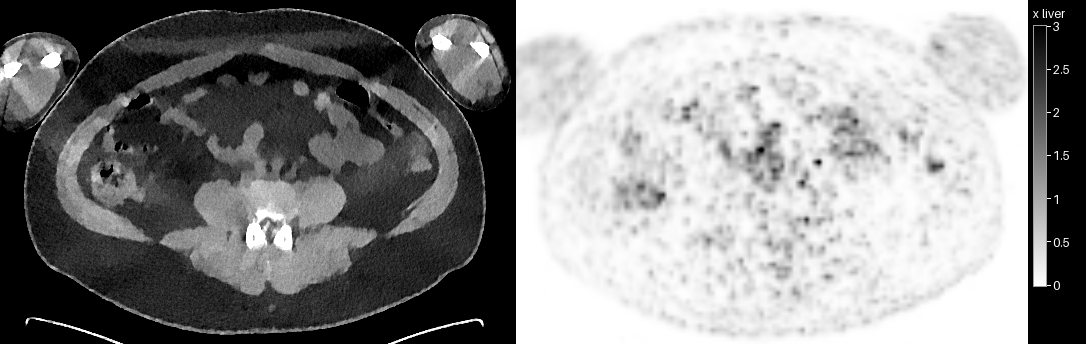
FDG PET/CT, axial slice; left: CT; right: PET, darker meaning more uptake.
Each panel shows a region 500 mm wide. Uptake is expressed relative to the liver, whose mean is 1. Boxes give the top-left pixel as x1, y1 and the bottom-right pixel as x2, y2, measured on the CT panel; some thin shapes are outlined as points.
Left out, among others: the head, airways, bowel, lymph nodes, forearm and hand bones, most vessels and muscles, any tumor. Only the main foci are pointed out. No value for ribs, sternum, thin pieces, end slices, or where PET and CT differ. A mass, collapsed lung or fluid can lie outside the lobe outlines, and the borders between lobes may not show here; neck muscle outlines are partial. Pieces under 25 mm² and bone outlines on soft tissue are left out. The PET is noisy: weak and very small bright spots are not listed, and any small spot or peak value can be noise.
Abdomen.
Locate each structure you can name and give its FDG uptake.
Anatomy and uptake:
- Left common iliac artery: x1=274 y1=159 x2=282 y2=169
- Right common iliac artery: x1=254 y1=161 x2=265 y2=172
- Right common iliac vein: x1=243 y1=173 x2=251 y2=180
- Left deep back muscles: x1=274 y1=235 x2=345 y2=291; mean uptake 0.3 times the liver's
- Right deep back muscles: x1=194 y1=238 x2=262 y2=291; mean uptake 0.3 times the liver's
- Left psoas: x1=301 y1=179 x2=340 y2=221; mean uptake 0.3 times the liver's
- Right psoas: x1=198 y1=181 x2=240 y2=226; mean uptake 0.3 times the liver's
- Vertebrae (parts of two levels): x1=255 y1=209 x2=284 y2=219 and x1=245 y1=223 x2=260 y2=246 and x1=281 y1=226 x2=292 y2=249 and x1=255 y1=232 x2=264 y2=243 and x1=275 y1=232 x2=283 y2=246 and x1=265 y1=257 x2=268 y2=266